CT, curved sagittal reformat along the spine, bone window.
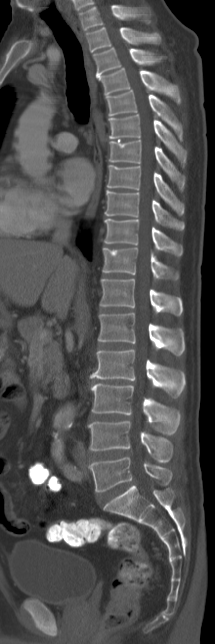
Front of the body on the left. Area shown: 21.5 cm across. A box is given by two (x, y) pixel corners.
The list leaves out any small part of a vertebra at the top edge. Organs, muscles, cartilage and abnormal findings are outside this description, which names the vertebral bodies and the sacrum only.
Vertebral bodies, top to bottom:
- T1: (80, 9)-(101, 28)
- T2: (86, 29)-(108, 49)
- T3: (94, 50)-(118, 72)
- T4: (102, 70)-(128, 92)
- T5: (107, 92)-(137, 114)
- T6: (110, 115)-(140, 137)
- T7: (110, 140)-(141, 162)
- T8: (108, 167)-(140, 188)
- T9: (107, 192)-(138, 216)
- T10: (106, 220)-(138, 243)
- T11: (104, 248)-(137, 273)
- T12: (102, 280)-(133, 306)
- L1: (99, 314)-(135, 342)
- L2: (96, 350)-(133, 379)
- L3: (94, 384)-(132, 414)
- L4: (91, 422)-(129, 450)
- L5: (91, 458)-(130, 491)
- Sacrum and coccyx: (105, 485)-(186, 632)